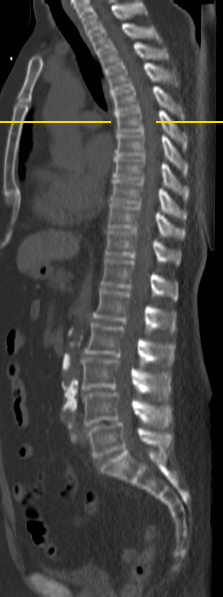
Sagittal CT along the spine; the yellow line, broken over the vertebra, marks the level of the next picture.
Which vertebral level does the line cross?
Level: T6.
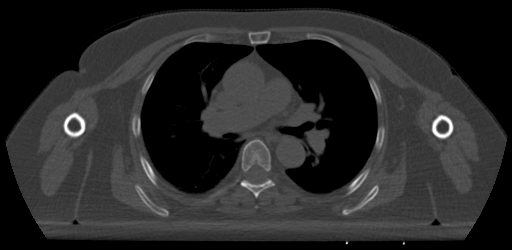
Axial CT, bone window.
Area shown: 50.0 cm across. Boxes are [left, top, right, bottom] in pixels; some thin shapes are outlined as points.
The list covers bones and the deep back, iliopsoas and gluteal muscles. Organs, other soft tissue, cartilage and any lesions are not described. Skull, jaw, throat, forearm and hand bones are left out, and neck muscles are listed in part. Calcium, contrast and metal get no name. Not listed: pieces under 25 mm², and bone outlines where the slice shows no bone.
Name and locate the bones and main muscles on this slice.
On this slice:
T6 vertebra: [241, 139, 270, 170] and [241, 181, 274, 195]
Left 3rd rib: [308, 34, 340, 47]
Left 4th rib: [369, 79, 380, 103]
Left 5th rib: [375, 127, 384, 149]
Left 6th rib: [346, 170, 368, 195]
Right 3rd rib: [184, 36, 207, 44]
Right 4th rib: [141, 73, 153, 93]
Right 5th rib: [132, 116, 139, 136]
Right 6th rib: [141, 157, 157, 187]
Sternum: [248, 31, 270, 43]
Left humerus: [431, 114, 453, 138]
Right humerus: [63, 112, 85, 137]
Left scapula: [343, 185, 378, 214]
Right scapula: [135, 185, 167, 215]
Left deep back muscles: [261, 190, 293, 207]
Right deep back muscles: [223, 188, 251, 207]